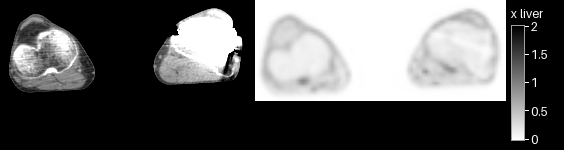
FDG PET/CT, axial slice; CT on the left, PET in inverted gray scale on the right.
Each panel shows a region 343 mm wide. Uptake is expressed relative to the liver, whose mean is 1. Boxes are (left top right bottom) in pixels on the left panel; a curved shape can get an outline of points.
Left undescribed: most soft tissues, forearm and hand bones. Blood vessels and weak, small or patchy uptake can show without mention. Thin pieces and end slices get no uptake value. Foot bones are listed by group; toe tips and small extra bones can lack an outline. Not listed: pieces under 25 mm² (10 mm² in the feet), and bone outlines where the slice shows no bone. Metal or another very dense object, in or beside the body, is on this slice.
Level of the knees.
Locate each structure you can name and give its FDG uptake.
Anatomy and uptake:
- Left fibula: (213 61 236 75); mean uptake 0.1 times the liver's
- Left tibia: (171 16 240 71) and (233 56 237 61); mean uptake 0.2 times the liver's
- Right tibia: (13 29 77 77); mean uptake 0.1 times the liver's